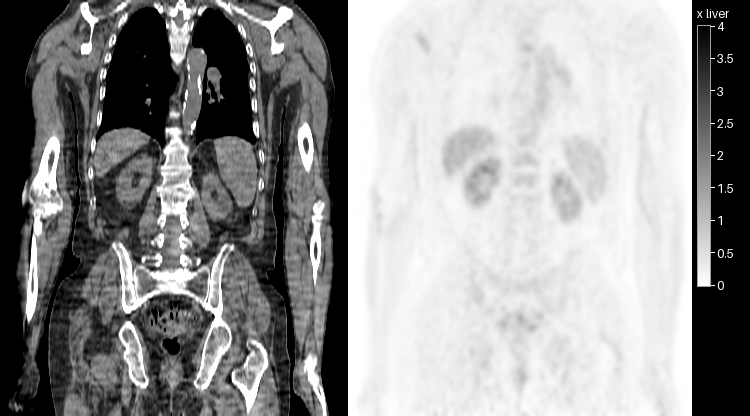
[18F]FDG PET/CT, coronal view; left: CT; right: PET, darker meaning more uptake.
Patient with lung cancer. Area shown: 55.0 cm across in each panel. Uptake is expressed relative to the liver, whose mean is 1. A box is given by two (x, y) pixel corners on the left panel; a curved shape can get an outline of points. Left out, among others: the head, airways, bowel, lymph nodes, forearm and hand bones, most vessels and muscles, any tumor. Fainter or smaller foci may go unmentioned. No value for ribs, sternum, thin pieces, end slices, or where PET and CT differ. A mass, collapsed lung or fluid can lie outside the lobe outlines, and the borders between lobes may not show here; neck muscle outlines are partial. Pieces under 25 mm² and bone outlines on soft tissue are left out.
The plane lies in the back part of the trunk.
Left kidney, (202, 175)-(232, 221), about 1.0 x liver. Right kidney, (116, 156)-(152, 209), about 1.2 x liver. Liver (94, 128)-(149, 177): mean uptake on this slice 1.0 times the whole liver's mean. The lower lobe of the left lung is at (193, 28)-(255, 143), about 0.2 x liver. Lower lobe of the right lung (96, 53)-(177, 146): about 0.3 x liver. Upper lobe of the left lung outline (205, 9) (218, 9) (218, 12) (234, 25) (234, 30) (237, 31) (245, 50) (245, 62) (248, 66) (245, 83) (235, 74) (233, 66) (229, 65) (228, 47) (224, 41) (220, 37) (216, 37) (215, 33) (208, 33) (202, 27) (196, 27): about 0.2 x liver. The upper lobe of the right lung is at (107, 6)-(168, 87), about 0.2 x liver. Spleen, (214, 134)-(257, 205), about 0.6 x liver. Aorta (182, 47)-(207, 133): about 0.7 x liver. Pulmonary artery at (208, 69)-(220, 83). Left paraspinal muscles at (187, 0)-(200, 5). Right paraspinal muscles at (161, 0)-(176, 5). The right gluteus maximus is at (72, 307)-(89, 371), about 0.3 x liver. Left gluteus medius (224, 253)-(268, 340): about 0.2 x liver. Right gluteus medius, (84, 247)-(118, 312), about 0.3 x liver. Left gluteus minimus: (231, 322)-(237, 331). The left psoas muscle is at (191, 194)-(208, 243), about 0.2 x liver. Right psoas muscle, (139, 191)-(155, 240), about 0.3 x liver. Left iliac bone, acetabulum and ischium, outline (224, 244) (233, 244) (233, 249) (226, 256) (223, 263) (220, 285) (221, 321) (226, 322) (228, 325) (231, 340) (228, 349) (217, 363) (207, 387) (197, 390) (194, 378) (197, 377) (200, 371) (205, 341) (215, 318) (210, 309) (205, 309) (205, 303) (208, 302) (213, 263) (216, 262), about 0.4 x liver. The right pelvic bone is at (119, 322)-(148, 387), about 0.5 x liver. Right iliac bone (112, 241)-(138, 312): about 0.5 x liver. Sacrum (133, 266)-(209, 306): about 0.5 x liver. Left femur, (232, 341)-(267, 415), about 0.2 x liver. The left humerus is at (298, 122)-(312, 171) and (314, 200)-(323, 215), about 0.2 x liver. Right humerus, (29, 134)-(62, 212), about 0.2 x liver. The left scapula is at outline (280, 6) (286, 6) (287, 9) (290, 9) (292, 15) (287, 21) (283, 21) (279, 25) (274, 34) (274, 40) (277, 44) (282, 44) (283, 49) (281, 52) (272, 52) (271, 34) (266, 25) (251, 21) (246, 16) (253, 16) (254, 19) (260, 19) (261, 22) (271, 22) (279, 12), about 0.3 x liver. Right scapula, outline (82, 3) (87, 3) (88, 12) (91, 16) (102, 16) (93, 25) (90, 52) (81, 52) (82, 44) (89, 43) (91, 33) (89, 22) (86, 21) (81, 12) and (109, 3)-(125, 15), about 0.3 x liver. Vertebrae (parts of 13 levels), (175, 0)-(185, 12) and (164, 3)-(177, 15) and (183, 6)-(196, 18) and (169, 22)-(188, 40) and (170, 41)-(187, 58) and (172, 56)-(181, 62) and (169, 128)-(177, 130) and (166, 134)-(186, 149) and (161, 150)-(190, 168) and (161, 169)-(190, 187) and (156, 188)-(193, 212) and (158, 213)-(165, 224) and (180, 213)-(188, 227) and (151, 235)-(163, 246) and (180, 235)-(191, 246) and (142, 253)-(161, 265) and (180, 256)-(199, 265) and (169, 269)-(172, 271) and (175, 269)-(181, 271), about 0.6 x liver. Right ribs at (155, 3)-(163, 12) and (118, 16)-(126, 27) and (166, 22)-(169, 27) and (109, 34)-(115, 46) and (104, 53)-(110, 62) and (100, 69)-(105, 80) and (100, 88)-(104, 99) and (97, 113)-(100, 124) and (91, 138)-(94, 152) and (88, 169)-(91, 177) and (90, 197)-(94, 209). Left ribs: (216, 0)-(232, 15) and (197, 6)-(204, 15) and (189, 22)-(192, 30) and (238, 25)-(245, 37) and (246, 44)-(251, 55) and (250, 63)-(255, 74) and (250, 81)-(254, 90) and (252, 100)-(256, 112) and (253, 122)-(258, 137) and (260, 150)-(263, 162) and (259, 178)-(263, 190) and (253, 210)-(256, 212).